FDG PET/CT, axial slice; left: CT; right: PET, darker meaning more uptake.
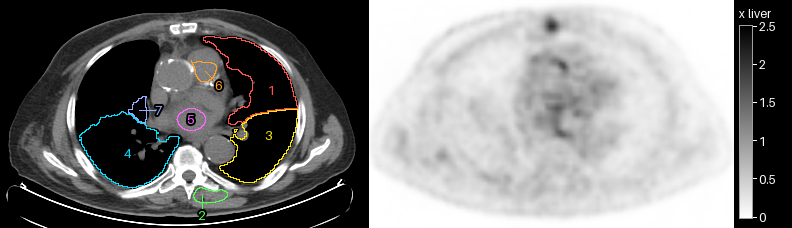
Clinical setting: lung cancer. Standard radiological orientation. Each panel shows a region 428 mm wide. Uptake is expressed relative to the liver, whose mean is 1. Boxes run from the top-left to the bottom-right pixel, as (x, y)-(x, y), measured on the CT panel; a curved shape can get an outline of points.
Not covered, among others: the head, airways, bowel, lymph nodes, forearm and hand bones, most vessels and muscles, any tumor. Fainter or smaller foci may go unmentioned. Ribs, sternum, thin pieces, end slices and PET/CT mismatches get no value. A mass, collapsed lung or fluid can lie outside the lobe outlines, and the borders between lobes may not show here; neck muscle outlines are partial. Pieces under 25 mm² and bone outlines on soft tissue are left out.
The slice passes through the chest.
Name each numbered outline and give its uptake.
1: left upper lobe, mean uptake 0.3 times the liver's
2: left deep back muscles, mean uptake 0.5 times the liver's
3: left lower lobe, mean uptake 0.3 times the liver's
4: right lower lobe, mean uptake 0.5 times the liver's
5: left atrium
6: pulmonary artery, mean uptake 0.8 times the liver's
7: right middle lobe
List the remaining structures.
Right upper lobe: (77, 41)-(158, 132); mean uptake 0.2 times the liver's
Right ventricular outflow tract at its junction with the pulmonary artery: (191, 50)-(216, 63)
Aorta: (156, 63)-(188, 90) and (203, 136)-(233, 164); mean uptake 0.8 times the liver's
Right deep back muscles: (153, 187)-(185, 202); mean uptake 0.5 times the liver's
Left scapula: (290, 140)-(329, 169)
Right scapula: outline (44, 151) (52, 154) (63, 165) (76, 174) (67, 173) (51, 163) (44, 155)
Sternum: (170, 23)-(197, 34)
Vertebrae (parts of two levels): (176, 146)-(200, 162) and outline (185, 165) (197, 166) (205, 180) (215, 184) (217, 188) (214, 190) (200, 183) (195, 184) (193, 181) (197, 174) (187, 168) (180, 174) (185, 182) (183, 184) (160, 192) (160, 188) (173, 179) (176, 169) and (185, 186)-(193, 197)
Right ribs: (87, 47)-(109, 67) and (67, 98)-(73, 130) and (76, 151)-(95, 178) and outline (170, 164) (174, 170) (172, 176) (155, 191) (130, 197) (124, 196) (124, 193) (129, 190) (143, 187) (161, 177)
Left ribs: (264, 46)-(290, 71) and (296, 103)-(304, 142) and outline (205, 163) (213, 173) (232, 183) (234, 186) (226, 186) (204, 173) (202, 167) and outline (282, 165) (284, 165) (285, 168) (275, 181) (263, 188) (256, 189) (267, 176)
There is a focus of increased uptake in the chest, near the midline, next to the sternum (peak uptake 1.7 times the liver's mean), at (177, 20)-(186, 23).